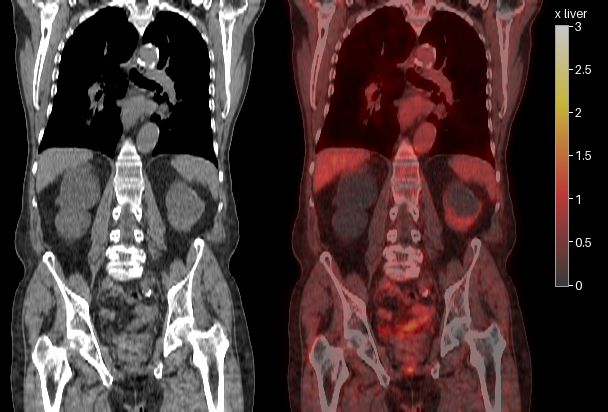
[18F]FDG PET/CT, coronal reformat; CT on the left, PET fused with CT on the right.
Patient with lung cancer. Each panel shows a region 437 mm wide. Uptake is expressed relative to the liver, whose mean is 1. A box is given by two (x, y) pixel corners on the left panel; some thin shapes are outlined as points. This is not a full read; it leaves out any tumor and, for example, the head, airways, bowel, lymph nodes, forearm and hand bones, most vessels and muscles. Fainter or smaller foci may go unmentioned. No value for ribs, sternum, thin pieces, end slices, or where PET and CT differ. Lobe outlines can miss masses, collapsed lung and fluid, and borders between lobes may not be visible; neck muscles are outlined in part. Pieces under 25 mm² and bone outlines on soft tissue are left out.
The plane lies in the back part of the trunk.
Left kidney: (169, 190)-(203, 230). Right kidney at (56, 203)-(88, 233). Liver, (36, 147)-(92, 189), here 1.0 times the whole liver's mean. Left lower lobe, (151, 78)-(216, 164) and (155, 97)-(161, 99), mean uptake 0.3 times the liver's. Right lower lobe, (39, 81)-(126, 155), mean uptake 0.2 times the liver's. The right middle lobe is at (57, 81)-(86, 90). The left upper lobe is at (143, 12)-(208, 80), mean uptake 0.3 times the liver's. Right upper lobe (59, 6)-(137, 80): mean uptake 0.3 times the liver's. The spleen is at (172, 156)-(216, 196), mean uptake 0.8 times the liver's. Left atrium: (124, 100)-(140, 118). Aorta, (137, 122)-(159, 152) and (139, 47)-(156, 65), mean uptake 0.8 times the liver's. The left iliac vein is at (147, 281)-(150, 283). The right iliac vein is at (102, 281)-(107, 286). The pulmonary artery is at (149, 72)-(173, 96), mean uptake 0.7 times the liver's. Left gluteus medius, (203, 250)-(229, 317), mean uptake 0.4 times the liver's. The right gluteus medius is at (24, 265)-(51, 345), mean uptake 0.5 times the liver's. Left gluteus minimus (191, 275)-(208, 324): mean uptake 0.4 times the liver's. Right gluteus minimus, (46, 284)-(66, 336), mean uptake 0.4 times the liver's. The left psoas is at (145, 184)-(163, 249), mean uptake 0.3 times the liver's. The left iliopsoas is at (165, 253)-(194, 289), mean uptake 0.3 times the liver's. Right psoas, (89, 181)-(112, 267), mean uptake 0.3 times the liver's. Right iliopsoas, outline (56, 262) (60, 265) (61, 274) (64, 278) (82, 278) (88, 284) (88, 299) (82, 299) (77, 292) (73, 292) (69, 286) (66, 286) (60, 272) (57, 271), mean uptake 0.4 times the liver's. The left ilium and acetabulum are at outline (198, 237) (203, 240) (203, 246) (201, 258) (191, 281) (192, 324) (180, 331) (181, 345) (176, 345) (175, 349) (164, 355) (163, 343) (169, 311) (168, 293) (172, 287) (175, 287) (176, 284) (179, 284) (180, 281) (187, 277) (195, 264) (195, 240), mean uptake 0.3 times the liver's. Left ischium at (154, 362)-(162, 377). The right ilium, acetabulum and ischium are at outline (45, 253) (52, 253) (56, 274) (63, 281) (64, 286) (68, 287) (72, 293) (77, 293) (77, 296) (85, 300) (88, 306) (88, 320) (98, 346) (102, 364) (112, 378) (110, 386) (105, 386) (97, 368) (81, 355) (78, 340) (71, 339) (68, 336) (66, 303) (55, 278) (49, 271) (48, 265) (43, 261), mean uptake 0.3 times the liver's. Sacrum, (109, 268)-(141, 280), mean uptake 0.6 times the liver's. The left clavicle is at (192, 0)-(203, 5). Left femur (175, 321)-(227, 411): mean uptake 0.1 times the liver's. Right femur (32, 337)-(82, 411): mean uptake 0.2 times the liver's. The left humerus is at (220, 0)-(246, 18), mean uptake 0.2 times the liver's. Right humerus, (33, 0)-(59, 8), mean uptake 0.3 times the liver's. Left scapula, outline (218, 9) (221, 9) (224, 16) (233, 16) (235, 19) (230, 37) (229, 108) (225, 118) (222, 118) (227, 99) (225, 62) and (203, 0)-(211, 8), mean uptake 0.4 times the liver's. Right scapula outline (55, 6) (58, 6) (58, 8) (50, 28) (47, 49) (42, 62) (36, 108) (33, 99) (33, 84) (34, 69) (42, 40) (41, 9) (54, 9) and (69, 0)-(75, 5): mean uptake 0.5 times the liver's. The vertebrae (parts of 8 levels) are at (121, 0)-(160, 18) and (133, 22)-(148, 33) and (118, 147)-(138, 158) and (114, 162)-(142, 180) and (115, 184)-(142, 205) and (113, 206)-(120, 221) and (131, 206)-(141, 221) and (110, 228)-(119, 239) and (134, 231)-(142, 239) and (120, 247)-(123, 249) and (106, 247)-(145, 267), mean uptake 0.7 times the liver's. Right ribs at (109, 0)-(123, 5) and (80, 9)-(96, 21) and (67, 31)-(72, 36) and (59, 44)-(63, 49) and (55, 56)-(60, 61) and (53, 72)-(58, 80) and (51, 84)-(55, 96) and (47, 106)-(51, 118) and (39, 128)-(42, 143) and (32, 162)-(36, 174) and (32, 197)-(36, 205). The left ribs are at outline (159, 3) (169, 3) (173, 9) (178, 9) (179, 12) (187, 12) (187, 15) (194, 19) (194, 24) (192, 24) (191, 21) (188, 21) (187, 18) (183, 18) (182, 15) (179, 15) (178, 11) (170, 11) (169, 8) (160, 8) and (202, 34)-(207, 43) and (209, 50)-(213, 61) and (209, 69)-(213, 77) and (209, 84)-(213, 96) and (209, 100)-(213, 111) and (212, 119)-(214, 130) and (214, 144)-(217, 155) and (219, 172)-(222, 180) and (219, 203)-(221, 211).